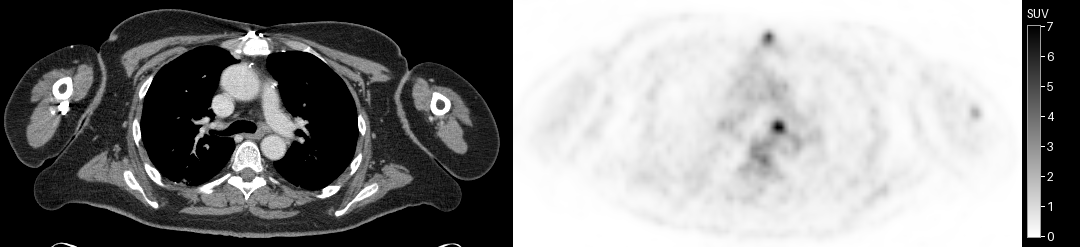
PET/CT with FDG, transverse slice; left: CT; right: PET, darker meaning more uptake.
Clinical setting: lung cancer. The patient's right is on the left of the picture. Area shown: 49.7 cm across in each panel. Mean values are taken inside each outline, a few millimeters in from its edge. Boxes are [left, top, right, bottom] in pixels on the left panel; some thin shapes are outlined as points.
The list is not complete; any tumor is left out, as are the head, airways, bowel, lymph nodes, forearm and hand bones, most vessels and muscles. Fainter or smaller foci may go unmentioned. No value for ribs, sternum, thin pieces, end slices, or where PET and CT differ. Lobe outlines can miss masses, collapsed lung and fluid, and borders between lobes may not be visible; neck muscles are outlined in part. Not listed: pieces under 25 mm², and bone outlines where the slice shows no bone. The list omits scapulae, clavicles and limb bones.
Chest.
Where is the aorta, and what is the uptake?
At [221, 65, 260, 100] and [261, 134, 285, 159]; mean SUV 1.5.
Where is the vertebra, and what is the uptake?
At [234, 141, 262, 171] and [229, 178, 265, 197]; mean SUV 2.8.
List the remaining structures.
Right ribs: [140, 80, 150, 99] and [134, 121, 140, 145] and [146, 166, 163, 185] and [199, 174, 230, 192]
Lower lobe of the left lung: outline 278,160 282,160 320,188 309,190 292,184 275,168 274,161
Sternum: [239, 33, 270, 54]
Pulmonary artery: [263, 88, 293, 137]; mean SUV 1.5
Upper lobe of the left lung: [268, 52, 357, 187]; mean SUV 0.5
Left ribs: [303, 48, 325, 62] and [358, 118, 365, 134] and [351, 155, 360, 174] and [315, 186, 337, 197]
Lower lobe of the right lung: [191, 149, 233, 184]
Left paraspinal muscles: [252, 188, 287, 208]; mean SUV 0.7
Upper lobe of the right lung: [141, 46, 236, 184]; mean SUV 0.5
Right paraspinal muscles: [208, 186, 242, 207]; mean SUV 1.0
A focus of increased uptake lies in the chest, left of the midline, next to the pulmonary artery and the aorta, at [258, 121, 270, 134]; peak above the display maximum of SUV 7. Focal uptake at the edge of the sternum, at [253, 33, 259, 40]: SUV up to 5.1 here.